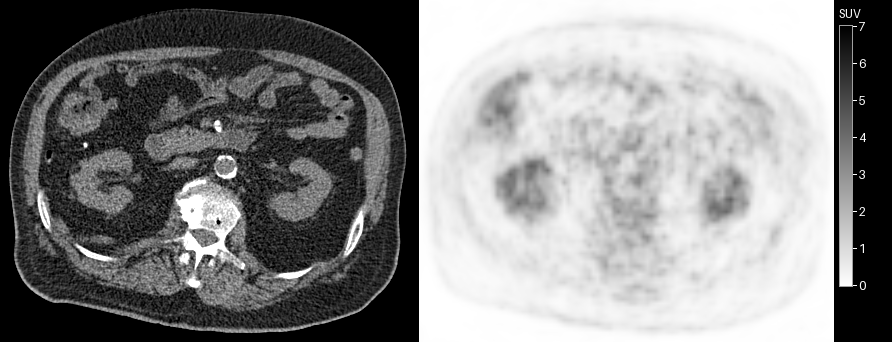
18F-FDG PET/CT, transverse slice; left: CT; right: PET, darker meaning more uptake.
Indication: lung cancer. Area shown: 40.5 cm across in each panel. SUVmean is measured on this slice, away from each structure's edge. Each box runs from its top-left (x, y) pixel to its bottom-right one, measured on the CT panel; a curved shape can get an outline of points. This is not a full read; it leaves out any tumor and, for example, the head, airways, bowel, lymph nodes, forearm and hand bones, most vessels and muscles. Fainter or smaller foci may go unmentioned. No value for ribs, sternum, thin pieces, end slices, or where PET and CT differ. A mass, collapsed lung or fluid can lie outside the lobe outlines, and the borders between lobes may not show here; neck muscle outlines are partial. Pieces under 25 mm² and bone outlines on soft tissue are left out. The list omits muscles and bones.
Abdomen.
The left kidney is at (269, 158) to (332, 220), SUVmean about 2.8. Right kidney, (71, 149) to (131, 213), SUVmean about 2.8. Pancreas, (168, 126) to (208, 153), SUVmean about 1.4. Aorta, (214, 155) to (236, 177), SUVmean about 2.1. The inferior vena cava is at (173, 157) to (196, 168).